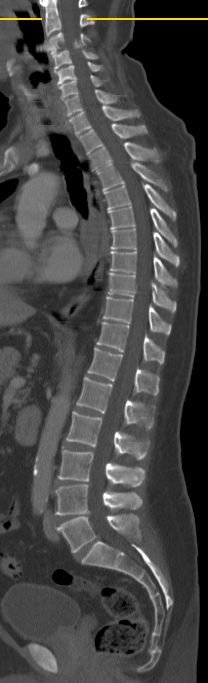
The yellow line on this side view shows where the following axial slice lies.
Level: C2.
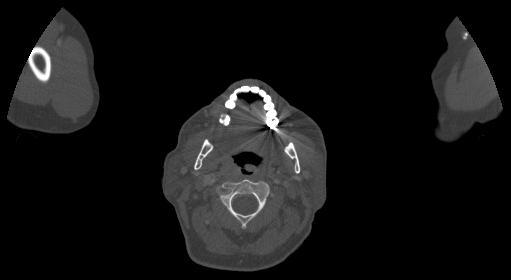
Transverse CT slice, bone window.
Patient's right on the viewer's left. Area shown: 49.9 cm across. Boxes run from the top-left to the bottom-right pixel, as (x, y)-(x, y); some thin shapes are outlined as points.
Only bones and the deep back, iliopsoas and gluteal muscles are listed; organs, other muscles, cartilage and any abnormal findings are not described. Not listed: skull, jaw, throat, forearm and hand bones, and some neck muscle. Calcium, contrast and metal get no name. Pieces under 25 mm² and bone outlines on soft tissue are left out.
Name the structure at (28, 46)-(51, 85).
Right humerus.
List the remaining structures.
C2: (218, 179)-(268, 228)